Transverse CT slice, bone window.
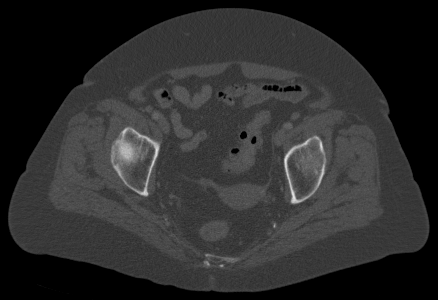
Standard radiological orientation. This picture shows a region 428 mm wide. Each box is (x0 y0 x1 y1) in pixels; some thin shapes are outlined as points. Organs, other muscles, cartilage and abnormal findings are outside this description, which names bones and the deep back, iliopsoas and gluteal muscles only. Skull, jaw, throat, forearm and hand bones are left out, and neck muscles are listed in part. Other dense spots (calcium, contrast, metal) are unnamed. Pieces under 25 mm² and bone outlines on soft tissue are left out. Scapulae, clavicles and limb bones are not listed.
The slice passes through the pelvis.
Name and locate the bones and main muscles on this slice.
On this slice:
- Left hip bone: (284 134 326 204)
- Right hip bone: (110 127 159 196)
- Coccyx or lowest sacrum: (204 254 239 266)
- Left gluteus maximus: outline 373,194 376,194 379,212 366,223 330,233 277,261 256,261 256,254 275,240
- Right gluteus maximus: outline 63,177 73,187 97,194 148,220 182,248 182,256 173,258 105,219 59,207 53,199 53,191
- Left gluteus medius: (317 139 376 209)
- Right gluteus medius: (59 128 89 186)
- Left gluteus minimus: outline 340,136 346,137 349,142 348,161 334,184 318,196
- Right gluteus minimus: (89 130 118 182)
- Left iliopsoas: (286 111 337 144)
- Right iliopsoas: (110 103 157 136)